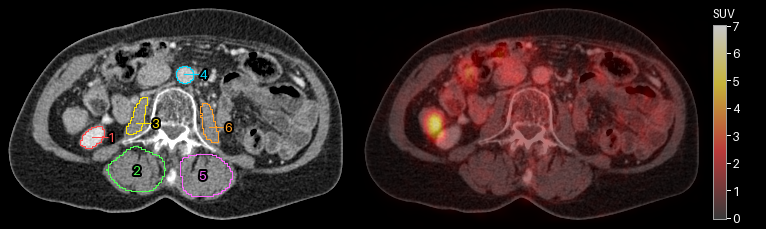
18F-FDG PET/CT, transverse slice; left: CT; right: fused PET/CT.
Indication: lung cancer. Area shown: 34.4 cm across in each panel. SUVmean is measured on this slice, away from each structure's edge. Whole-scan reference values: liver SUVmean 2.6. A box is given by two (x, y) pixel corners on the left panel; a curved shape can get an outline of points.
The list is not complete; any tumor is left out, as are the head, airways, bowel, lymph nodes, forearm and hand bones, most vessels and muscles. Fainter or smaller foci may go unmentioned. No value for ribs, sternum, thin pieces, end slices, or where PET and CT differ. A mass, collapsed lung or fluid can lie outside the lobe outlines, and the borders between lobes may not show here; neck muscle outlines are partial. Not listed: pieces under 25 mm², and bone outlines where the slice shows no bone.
The slice passes through the abdomen.
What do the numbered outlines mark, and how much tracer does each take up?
1: right kidney
2: right deep back muscles, SUVmean about 0.7
3: right psoas, SUVmean about 1.0
4: aorta, SUVmean about 2.0, below the liver
5: left deep back muscles, SUVmean about 0.7
6: left psoas, SUVmean about 0.9
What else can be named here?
Vertebrae (parts of two levels): outline (170, 87) (181, 89) (192, 97) (196, 131) (215, 150) (202, 145) (193, 145) (190, 150) (184, 139) (177, 140) (170, 148) (164, 137) (147, 143) (141, 140) (123, 143) (123, 140) (136, 137) (148, 128) (157, 94) and (156, 140)-(165, 148) and (182, 144)-(189, 153) and (168, 172)-(175, 180); SUVmean about 1.4
On PET there is increased uptake at (73, 115)-(84, 135), in or next to the right kidney (peak SUV 5.8 in this picture).